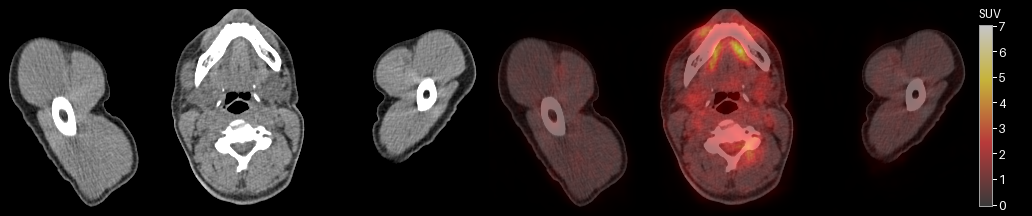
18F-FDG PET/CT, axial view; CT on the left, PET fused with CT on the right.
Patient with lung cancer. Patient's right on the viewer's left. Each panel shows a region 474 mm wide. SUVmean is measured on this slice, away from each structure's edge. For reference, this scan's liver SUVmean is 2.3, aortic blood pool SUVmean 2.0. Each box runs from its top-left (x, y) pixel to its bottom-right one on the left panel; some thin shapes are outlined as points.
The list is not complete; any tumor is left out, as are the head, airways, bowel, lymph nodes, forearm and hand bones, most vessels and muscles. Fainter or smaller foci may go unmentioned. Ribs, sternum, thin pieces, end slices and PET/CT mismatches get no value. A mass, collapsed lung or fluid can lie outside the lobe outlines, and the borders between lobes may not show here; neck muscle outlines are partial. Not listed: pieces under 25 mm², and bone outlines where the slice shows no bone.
Level of the middle cervical spine.
The left humerus is at (417, 78) to (435, 111), SUVmean 0.5. Right humerus (52, 96) to (75, 136): SUVmean 0.7. The cervical vertebrae (parts of two levels) are at (230, 120) to (242, 125) and (215, 125) to (269, 171), SUVmean 2.0.
Focal uptake at the level of the middle of the neck, over 4 cm in front of the spine, near the midline, at (241, 41) to (259, 60): peak SUV 5.8 in this picture. A focus of increased uptake lies at the level of the middle of the neck, over 4 cm in front of the spine, at (220, 42) to (232, 68); peak SUV 4.4 in this picture. There is a focus of increased uptake at the level of the middle of the neck, left of the midline, next to the spine (peak SUV 3.3 in this picture), at (258, 149) to (262, 156). At the edge of a vertebra, degenerative change or muscle can take up FDG; infection, inflammation or a tumor can look the same.